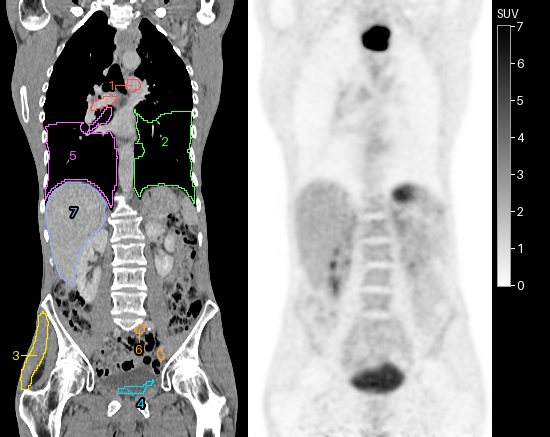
FDG PET/CT, coronal reformat; left: CT; right: PET, darker meaning more uptake.
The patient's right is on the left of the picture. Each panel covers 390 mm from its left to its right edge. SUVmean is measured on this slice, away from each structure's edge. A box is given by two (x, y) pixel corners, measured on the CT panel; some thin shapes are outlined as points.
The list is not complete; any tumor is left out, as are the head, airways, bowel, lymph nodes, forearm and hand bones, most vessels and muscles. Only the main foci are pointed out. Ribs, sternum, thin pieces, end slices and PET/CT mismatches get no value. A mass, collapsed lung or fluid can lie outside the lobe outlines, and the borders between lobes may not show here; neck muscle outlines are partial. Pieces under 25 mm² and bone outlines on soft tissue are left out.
The plane lies in the middle of the trunk.
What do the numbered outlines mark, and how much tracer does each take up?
1: pulmonary artery, SUVmean about 1.6, below the liver
2: left lower lobe, SUVmean about 0.5, well below the liver
3: right gluteus medius, SUVmean about 0.6
4: urinary bladder, peak SUV 5.8 in this picture
5: right lower lobe, SUVmean about 0.5, well below the liver
6: left iliac vein, SUVmean about 1.4, below the liver
7: liver, SUVmean about 2.0
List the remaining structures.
Right adrenal gland: (102, 221)-(105, 226)
Left kidney: (154, 255)-(173, 275) and (145, 221)-(163, 235) and (164, 236)-(173, 252); SUVmean about 2.4, above the liver
Right kidney: (75, 229)-(107, 301); SUVmean about 2.6, above the liver
Right middle lobe: (44, 109)-(86, 127)
Left upper lobe: (134, 21)-(192, 121); SUVmean about 0.4, well below the liver
Right upper lobe: (44, 11)-(112, 121); SUVmean about 0.4, well below the liver
Spleen: (181, 199)-(196, 224); SUVmean about 1.6, below the liver
Stomach: (142, 186)-(180, 213); SUVmean about 3.2; within 1 cm of its outline or inside it: peak SUV 5.9 in this picture
Left atrium: (107, 111)-(131, 132); SUVmean about 1.2, below the liver
Aorta: (117, 143)-(133, 192) and (123, 53)-(139, 68); SUVmean about 1.4, below the liver
Left iliac artery: (145, 321)-(153, 329) and (159, 345)-(162, 348)
Right iliac artery: (113, 330)-(119, 337) and (102, 336)-(108, 340)
Right iliac vein: (104, 319)-(116, 331) and (96, 339)-(101, 350)
Left gluteus medius: (210, 317)-(230, 385); SUVmean about 0.6
Left gluteus minimus: (200, 326)-(219, 385); SUVmean about 0.6
Right gluteus minimus: outline (49, 324) (55, 328) (57, 338) (55, 361) (42, 382) (29, 389) (29, 386) (38, 380) (45, 365) (50, 346); SUVmean about 0.6
Left iliopsoas: outline (146, 244) (155, 275) (161, 287) (170, 333) (175, 334) (186, 330) (195, 320) (200, 309) (202, 309) (190, 333) (181, 341) (175, 352) (169, 355) (164, 352) (162, 343) (148, 314) (149, 287) (146, 282) (146, 270) (148, 269) (148, 259) (145, 254); SUVmean about 0.7
Right iliopsoas: outline (106, 248) (110, 249) (111, 255) (109, 266) (111, 272) (109, 287) (110, 307) (100, 337) (92, 350) (85, 353) (82, 352) (66, 331) (58, 316) (58, 311) (74, 330) (78, 332) (88, 331) (90, 327) (88, 317) (99, 290) (101, 264); SUVmean about 0.7
Left ilium and acetabulum: outline (207, 300) (213, 302) (217, 310) (203, 324) (200, 330) (196, 347) (197, 367) (185, 365) (179, 368) (173, 376) (171, 374) (168, 377) (169, 389) (163, 389) (162, 369) (171, 356) (179, 350) (188, 334) (195, 327); SUVmean about 0.9
Left pubic bone: (136, 399)-(148, 417); SUVmean about 0.9
Right ilium and acetabulum: outline (47, 294) (51, 296) (53, 310) (59, 322) (67, 332) (67, 335) (84, 354) (92, 369) (93, 385) (89, 391) (87, 389) (87, 379) (84, 378) (83, 372) (79, 372) (75, 368) (57, 367) (56, 365) (59, 350) (56, 328) (45, 309) (41, 307) (41, 302); SUVmean about 0.9
Right pubic bone: (107, 401)-(119, 415)
Left clavicle: (156, 8)-(164, 18); SUVmean about 0.4
Right clavicle: (71, 8)-(81, 16); SUVmean about 0.4
Left femur: (172, 364)-(224, 436); SUVmean about 0.4
Right femur: (19, 364)-(83, 436); SUVmean about 0.4
Left humerus: (197, 0)-(213, 23); SUVmean about 0.4
Right humerus: (18, 0)-(48, 31); SUVmean about 0.3
Right scapula: (20, 86)-(28, 121); SUVmean about 0.8
Vertebrae (parts of 9 levels): (104, 0)-(112, 1) and (129, 0)-(138, 1) and (140, 0)-(144, 1) and (97, 0)-(131, 23) and (113, 24)-(125, 27) and (111, 197)-(135, 215) and (108, 218)-(143, 241) and (112, 244)-(145, 265) and (111, 268)-(145, 288) and (111, 293)-(145, 314) and (113, 319)-(141, 329); SUVmean about 1.9
Right ribs: outline (93, 2) (96, 2) (100, 8) (94, 10) (86, 20) (73, 31) (73, 28) (76, 24) (80, 23) (85, 18) (85, 15) (87, 14) (87, 11) (90, 10) (91, 4) and (56, 45)-(64, 55) and (47, 68)-(51, 76) and (42, 83)-(47, 91) and (40, 98)-(44, 106) and (40, 113)-(44, 121) and (42, 131)-(46, 142) and (44, 150)-(47, 164) and (43, 174)-(47, 187) and (40, 199)-(43, 211) and (44, 229)-(47, 239)
Left ribs: (135, 11)-(138, 16) and (156, 26)-(165, 35) and (173, 47)-(180, 55) and (186, 66)-(192, 74) and (191, 81)-(196, 89) and (193, 94)-(196, 102) and (192, 109)-(196, 117) and (191, 126)-(195, 136) and (190, 146)-(194, 160) and (192, 173)-(196, 185) and (196, 199)-(199, 209) and (198, 233)-(201, 245)
On PET there is increased uptake at (104, 364)-(154, 391), in or next to the urinary bladder (peak SUV 6.3 in this picture). On PET there is increased uptake at (82, 263)-(86, 267) and (85, 279)-(88, 290), in or next to the right kidney (highest among them: peak SUV 5.1 in this picture).
Focal uptake in the chest, left of the midline, next to the left upper lobe and the right upper lobe, at (112, 23)-(142, 50): peak over SUV 7, where the scale ends.